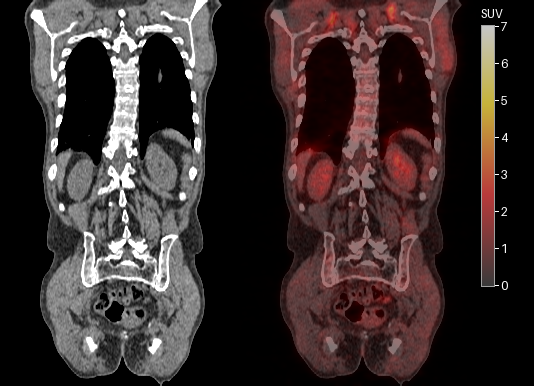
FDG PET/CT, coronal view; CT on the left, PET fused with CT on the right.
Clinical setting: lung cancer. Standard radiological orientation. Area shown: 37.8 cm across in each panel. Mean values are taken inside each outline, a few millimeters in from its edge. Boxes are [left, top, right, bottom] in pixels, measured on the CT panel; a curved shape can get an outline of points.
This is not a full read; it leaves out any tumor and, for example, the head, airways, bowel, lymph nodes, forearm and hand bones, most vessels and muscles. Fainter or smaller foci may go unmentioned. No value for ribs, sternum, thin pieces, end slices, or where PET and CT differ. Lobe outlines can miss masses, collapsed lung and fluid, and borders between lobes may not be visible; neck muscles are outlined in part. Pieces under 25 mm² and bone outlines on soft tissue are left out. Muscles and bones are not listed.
The plane lies in the back part of the trunk.
[{"structure": "left kidney", "location": "[145, 142, 176, 188]", "uptake": "SUVmean about 1.8"}, {"structure": "right kidney", "location": "[66, 159, 92, 199]", "uptake": "SUVmean about 1.7"}, {"structure": "liver", "location": "[57, 152, 70, 190]"}, {"structure": "left lower lobe", "location": "[138, 36, 193, 156]", "uptake": "SUVmean about 0.3"}, {"structure": "right lower lobe", "location": "[57, 67, 113, 162]", "uptake": "SUVmean about 0.4"}, {"structure": "right upper lobe", "location": "[65, 37, 109, 78]", "uptake": "SUVmean about 0.3"}, {"structure": "spleen", "location": "[163, 129, 186, 143]"}]
There is a focus of increased uptake in the lower neck or upper chest, left of the midline (peak SUV 3.5 in this picture), at [148, 6, 153, 18]. A focus of increased uptake lies in the lower neck or upper chest, right of the midline, at [88, 13, 94, 23]; peak SUV 3.3 in this picture.